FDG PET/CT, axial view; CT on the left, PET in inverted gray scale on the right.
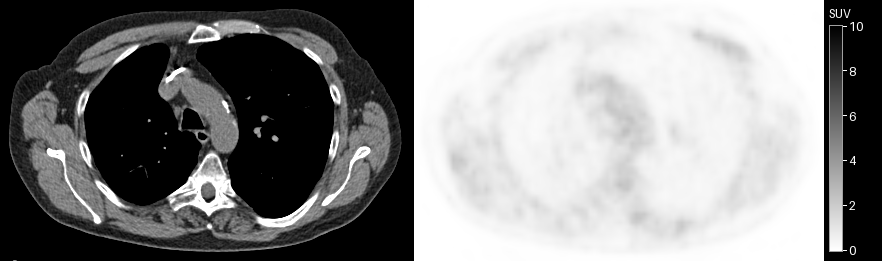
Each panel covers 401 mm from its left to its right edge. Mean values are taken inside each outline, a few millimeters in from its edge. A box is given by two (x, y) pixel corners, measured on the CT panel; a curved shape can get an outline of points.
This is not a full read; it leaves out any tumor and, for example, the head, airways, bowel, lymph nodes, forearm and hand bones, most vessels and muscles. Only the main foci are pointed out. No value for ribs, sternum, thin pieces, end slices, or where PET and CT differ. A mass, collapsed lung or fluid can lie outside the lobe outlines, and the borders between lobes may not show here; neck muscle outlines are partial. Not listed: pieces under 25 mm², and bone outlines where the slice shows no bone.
The slice passes through the chest.
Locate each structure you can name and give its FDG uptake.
| Structure | Location | Uptake |
|---|---|---|
| lower lobe of the left lung | (229, 153)-(322, 217) | mean SUV 0.4 |
| upper lobe of the left lung | (198, 35)-(332, 169) | mean SUV 0.4 |
| upper lobe of the right lung | (85, 45)-(200, 203) | mean SUV 0.5 |
| aorta | (187, 81)-(238, 152) | mean SUV 1.8 |
| left paraspinal muscles | (213, 210)-(248, 232) | mean SUV 1.6 |
| right paraspinal muscles | (164, 207)-(203, 229) | mean SUV 0.8 |
| left scapula | outline (363, 146) (367, 147) (369, 152) (352, 164) (343, 188) (328, 203) (322, 204) (326, 197) (334, 193) (343, 184) (355, 152) | - |
| right scapula | outline (49, 148) (63, 151) (69, 183) (99, 217) (99, 222) (94, 220) (91, 212) (73, 193) (65, 178) (62, 162) (47, 153) | - |
| sternum | (189, 26)-(219, 42) | - |
| vertebrae (parts of two levels) | (193, 153)-(225, 183) and (170, 182)-(235, 214) | mean SUV 1.5 |
| right ribs | (113, 45)-(137, 64) and (78, 91)-(88, 115) and (79, 142)-(91, 167) and (169, 177)-(193, 199) and (96, 181)-(129, 207) | - |
| left ribs | (253, 25)-(268, 34) and (304, 48)-(322, 63) and (330, 85)-(340, 103) and (329, 133)-(337, 160) and (225, 180)-(234, 196) and outline (313, 196) (315, 198) (308, 209) (285, 226) (269, 226) (256, 220) (257, 218) (285, 218) | - |